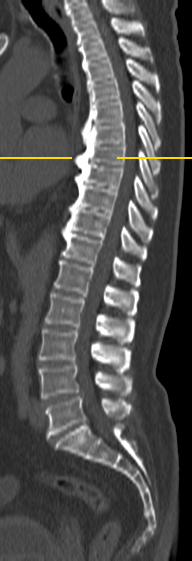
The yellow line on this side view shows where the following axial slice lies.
The line runs through the body of T8.
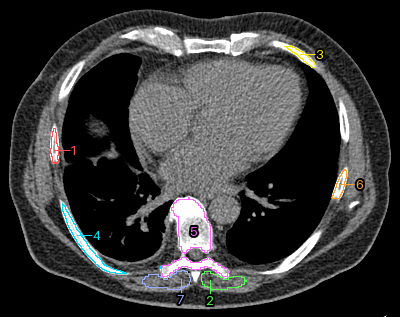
Transverse CT slice, soft-tissue window.
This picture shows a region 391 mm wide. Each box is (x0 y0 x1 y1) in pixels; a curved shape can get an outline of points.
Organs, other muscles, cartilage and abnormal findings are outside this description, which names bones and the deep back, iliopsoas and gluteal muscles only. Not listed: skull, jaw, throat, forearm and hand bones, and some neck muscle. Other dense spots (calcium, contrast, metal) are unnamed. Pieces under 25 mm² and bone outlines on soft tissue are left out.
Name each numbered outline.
1: right 7th rib
2: left deep back muscles
3: left 5th rib
4: right 8th rib
5: T8 vertebra
6: left 7th rib
7: right deep back muscles
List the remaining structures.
Part of T7: (191 271 198 279)
Left 6th rib: (340 103 347 142)
Left 8th rib: outline 316,234 314,244 294,265 279,272 263,273 278,267
Right 6th rib: (60 63 82 99)
Sternum: (186 39 229 53)
Left scapula: (350 202 357 207)